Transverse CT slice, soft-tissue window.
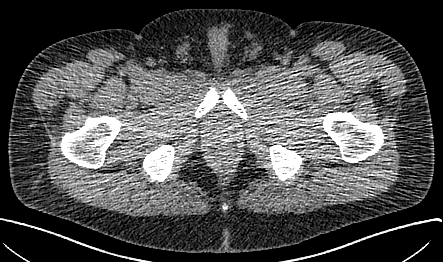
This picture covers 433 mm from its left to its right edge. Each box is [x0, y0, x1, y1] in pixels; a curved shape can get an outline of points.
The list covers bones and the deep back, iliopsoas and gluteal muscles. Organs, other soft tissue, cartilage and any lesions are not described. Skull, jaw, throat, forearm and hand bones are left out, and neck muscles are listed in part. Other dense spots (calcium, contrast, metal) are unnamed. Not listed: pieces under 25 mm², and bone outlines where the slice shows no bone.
Pelvis.
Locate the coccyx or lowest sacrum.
At [223, 203, 227, 209].
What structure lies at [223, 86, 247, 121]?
Left pubis.
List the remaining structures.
Right femur: [61, 116, 121, 167]
Left gluteus maximus: [241, 159, 394, 212]
Left ischium: [269, 143, 302, 181]
Right gluteus maximus: [55, 166, 205, 215]
Right ischium: [143, 145, 174, 181]
Right iliopsoas muscle: [92, 76, 125, 108]
Right pubis: [195, 86, 217, 118]
Left iliopsoas muscle: [315, 74, 345, 104]
Left femur: [323, 112, 383, 162]